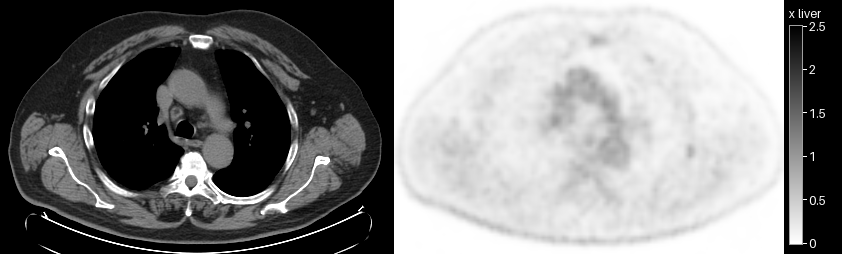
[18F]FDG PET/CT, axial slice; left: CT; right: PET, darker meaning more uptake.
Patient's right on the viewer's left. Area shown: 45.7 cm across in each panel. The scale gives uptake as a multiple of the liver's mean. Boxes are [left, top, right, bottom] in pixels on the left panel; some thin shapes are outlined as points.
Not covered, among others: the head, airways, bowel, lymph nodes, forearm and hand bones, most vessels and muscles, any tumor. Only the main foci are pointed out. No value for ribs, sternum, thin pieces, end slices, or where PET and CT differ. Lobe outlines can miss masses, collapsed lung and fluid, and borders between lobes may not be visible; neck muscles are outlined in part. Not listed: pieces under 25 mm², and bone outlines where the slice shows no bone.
The slice passes through the chest.
The lower lobe of the left lung is at [215, 160, 273, 196], about 0.3 x liver. Lower lobe of the right lung [109, 160, 177, 188]: about 0.3 x liver. Upper lobe of the left lung, [216, 51, 289, 176], about 0.2 x liver. Upper lobe of the right lung, [93, 49, 182, 171], about 0.2 x liver. The aorta is at [169, 69, 205, 103] and [202, 134, 233, 168], about 0.8 x liver. Left paraspinal muscles [192, 197, 222, 217]: about 0.3 x liver. Right paraspinal muscles, [151, 194, 183, 216], about 0.3 x liver. Left scapula: outline 318,156 327,157 329,160 327,163 315,167 309,182 287,201 286,210 269,208 262,212 267,205 278,203 299,189 310,177. Right scapula: outline 54,147 58,147 64,153 74,176 93,191 101,200 111,204 111,207 96,205 95,195 86,186 74,179 66,162 61,157 52,155 49,152. The sternum is at [189, 35, 212, 48]. Vertebrae (parts of two levels) at [183, 153, 207, 175] and outline 183,164 202,176 203,183 217,197 218,202 215,203 200,193 186,195 174,191 162,195 162,189 179,178 and [186, 204, 190, 215]. Right ribs at [100, 65, 119, 87] and [86, 100, 94, 114] and [84, 127, 92, 148] and [172, 167, 181, 179] and [102, 176, 130, 194]. The left ribs are at [246, 54, 262, 71] and [287, 106, 297, 126] and [286, 144, 296, 169] and outline 208,173 213,184 229,196 251,197 268,189 272,191 261,200 252,203 223,202 207,184.